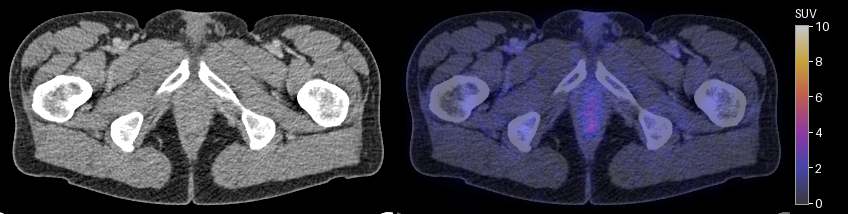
[18F]FDG PET/CT, axial view; CT on the left, PET fused with CT on the right.
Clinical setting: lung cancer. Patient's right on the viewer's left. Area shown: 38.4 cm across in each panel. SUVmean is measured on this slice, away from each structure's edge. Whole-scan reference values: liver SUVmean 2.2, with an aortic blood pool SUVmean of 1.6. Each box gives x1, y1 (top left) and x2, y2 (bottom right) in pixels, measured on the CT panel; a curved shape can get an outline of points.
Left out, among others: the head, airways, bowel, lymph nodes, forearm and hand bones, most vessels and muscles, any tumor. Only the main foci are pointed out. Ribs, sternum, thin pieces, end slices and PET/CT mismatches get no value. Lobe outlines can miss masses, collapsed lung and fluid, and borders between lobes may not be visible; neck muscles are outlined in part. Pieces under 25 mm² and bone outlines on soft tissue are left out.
The slice passes through the pelvis.
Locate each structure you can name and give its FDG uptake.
Outlined structures:
- Left gluteus maximus: x1=214 y1=129 x2=358 y2=187; SUVmean 0.6
- Right gluteus maximus: x1=33 y1=124 x2=169 y2=185; SUVmean 0.6
- Left iliopsoas: x1=290 y1=60 x2=310 y2=80; SUVmean 0.9
- Right iliopsoas: x1=77 y1=51 x2=105 y2=77; SUVmean 0.8
- Left ischium and pubic bone: outline 200,61 204,61 210,71 229,87 245,109 273,121 275,131 266,145 258,150 251,148 239,112 200,79; SUVmean 1.2
- Right ischium: x1=111 y1=112 x2=142 y2=151; SUVmean 1.4
- Right pubic bone: x1=157 y1=60 x2=189 y2=94; SUVmean 1.2
- Left femur: x1=297 y1=80 x2=349 y2=126; SUVmean 1.1
- Right femur: x1=32 y1=75 x2=92 y2=121; SUVmean 0.9